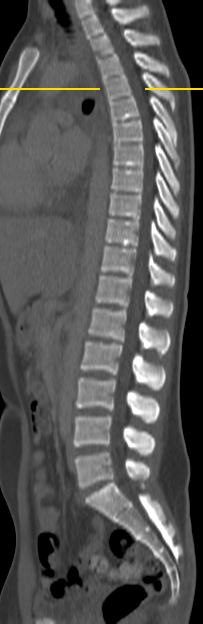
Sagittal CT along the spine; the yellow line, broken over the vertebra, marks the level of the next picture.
The slice is at T4.
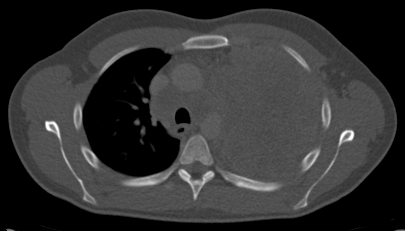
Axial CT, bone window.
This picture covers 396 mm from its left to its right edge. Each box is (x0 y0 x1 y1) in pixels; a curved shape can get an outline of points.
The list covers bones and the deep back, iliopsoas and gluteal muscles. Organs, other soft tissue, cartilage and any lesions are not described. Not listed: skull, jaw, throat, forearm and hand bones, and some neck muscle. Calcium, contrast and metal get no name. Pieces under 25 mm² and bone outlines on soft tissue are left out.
Structures:
T4 vertebra: (180 134 211 164) and outline 179,171 188,174 194,181 200,180 203,176 211,173 213,173 213,176 202,185 194,198 191,185 179,175
Left 2nd rib: (285 47 310 70)
Left 3rd rib: (322 99 330 129)
Left 4th rib: (302 150 319 172)
Left 5th rib: outline 215,166 263,184 278,186 270,190 239,186 227,180
Right 2nd rib: (98 47 136 75)
Right 3rd rib: (74 105 81 130)
Right 4th rib: (82 147 97 169)
Right 5th rib: outline 177,162 179,163 177,168 158,183 137,184 136,186 125,183 125,181 132,179 163,173
Sternum: (183 34 229 49)
Left scapula: outline 346,129 353,131 353,138 340,145 330,168 310,190 306,205 295,208 333,159 340,134
Right scapula: outline 48,120 58,125 64,154 95,202 83,198 82,187 63,157 57,136 45,127 45,122
Left deep back muscles: (202 182 239 206)
Right deep back muscles: (157 182 191 206)